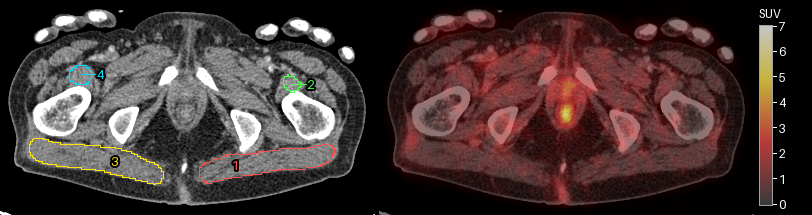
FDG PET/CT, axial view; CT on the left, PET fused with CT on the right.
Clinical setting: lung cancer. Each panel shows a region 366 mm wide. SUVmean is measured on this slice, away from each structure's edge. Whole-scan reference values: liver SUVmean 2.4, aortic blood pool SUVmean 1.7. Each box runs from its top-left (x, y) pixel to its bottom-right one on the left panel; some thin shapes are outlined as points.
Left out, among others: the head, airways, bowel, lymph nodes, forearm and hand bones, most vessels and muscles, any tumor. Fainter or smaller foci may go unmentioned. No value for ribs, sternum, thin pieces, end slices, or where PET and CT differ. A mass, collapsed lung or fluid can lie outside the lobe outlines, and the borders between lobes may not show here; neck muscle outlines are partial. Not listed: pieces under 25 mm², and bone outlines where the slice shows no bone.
Pelvic level.
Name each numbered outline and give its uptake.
1: left gluteus maximus, mean SUV 0.7
2: left iliopsoas muscle
3: right gluteus maximus, mean SUV 0.8
4: right iliopsoas muscle, mean SUV 1.2
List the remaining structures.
Left ischium: (230, 110) to (260, 150); mean SUV 1.4
Left pubis: (196, 68) to (217, 92)
Right ischium: (109, 107) to (138, 143); mean SUV 1.5
Right pubis: (159, 67) to (177, 84)
Left femur: (282, 91) to (334, 139); mean SUV 0.6
Right femur: (33, 86) to (90, 135); mean SUV 0.7
There is increased uptake outside the named organs at (183, 107) to (191, 120) (SUV up to 5.7 here).